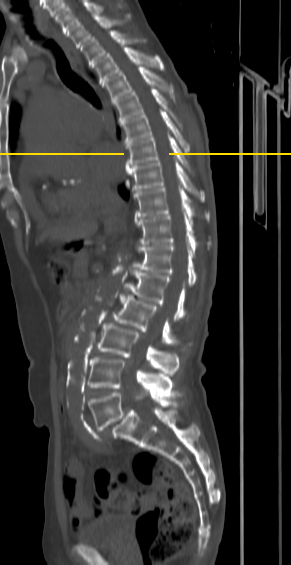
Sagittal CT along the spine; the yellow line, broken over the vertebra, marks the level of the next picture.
The slice is at T8.
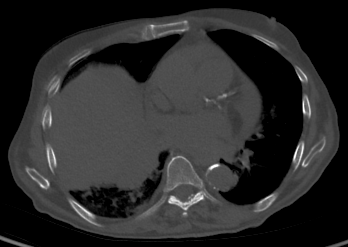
Axial CT, bone window.
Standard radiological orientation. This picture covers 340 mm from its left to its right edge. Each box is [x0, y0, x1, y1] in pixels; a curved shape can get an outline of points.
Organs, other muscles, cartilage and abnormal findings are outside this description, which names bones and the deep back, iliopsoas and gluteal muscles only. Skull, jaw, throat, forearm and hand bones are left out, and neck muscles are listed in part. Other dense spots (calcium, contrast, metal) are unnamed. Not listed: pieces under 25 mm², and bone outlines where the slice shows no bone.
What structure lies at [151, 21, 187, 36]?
Sternum.
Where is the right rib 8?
At [70, 201, 101, 226].
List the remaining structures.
Left rib 5: [296, 68, 306, 83]
T8: [166, 155, 200, 190] and [168, 196, 202, 209]
Right rib 6: [42, 109, 50, 129]
Right paraspinal muscles: [148, 207, 180, 225]
Right rib 5: [48, 78, 58, 96]
Left rib 8: [253, 195, 274, 211]
Right rib 9: [136, 188, 167, 220]
Left scapula: [301, 138, 325, 166]
Left rib 9: [201, 185, 216, 202]
Left paraspinal muscles: [191, 205, 235, 223]
Left rib 4: [254, 36, 278, 49]
Left rib 6: [302, 97, 310, 118]
Right rib 4: [68, 51, 88, 65]
Right scapula: [26, 168, 48, 188]
Left rib 7: [292, 144, 303, 170]
Right rib 7: [47, 147, 56, 174]